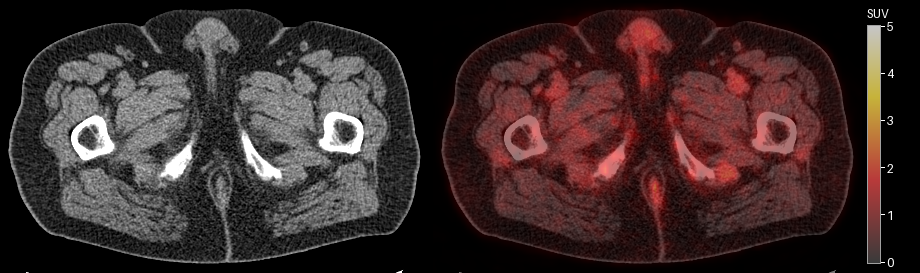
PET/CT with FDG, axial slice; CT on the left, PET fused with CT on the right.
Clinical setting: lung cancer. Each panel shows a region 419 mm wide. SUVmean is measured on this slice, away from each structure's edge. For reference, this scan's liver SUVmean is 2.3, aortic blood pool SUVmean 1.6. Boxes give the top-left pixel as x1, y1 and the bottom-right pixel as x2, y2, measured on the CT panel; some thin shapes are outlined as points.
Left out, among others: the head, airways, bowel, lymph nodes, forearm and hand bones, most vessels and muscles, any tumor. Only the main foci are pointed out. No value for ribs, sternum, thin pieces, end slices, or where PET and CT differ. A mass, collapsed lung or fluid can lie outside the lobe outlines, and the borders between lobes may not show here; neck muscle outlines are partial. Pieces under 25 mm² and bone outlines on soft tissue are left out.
Pelvis.
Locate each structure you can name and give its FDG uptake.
Outlined structures:
Left gluteus maximus: x1=272 y1=164 x2=374 y2=233; SUVmean about 0.4
Right gluteus maximus: x1=65 y1=172 x2=183 y2=239; SUVmean about 0.5
Left inferior pubic (ischiopubic) ramus and ischium: outline 242,131 248,135 249,142 260,157 280,171 280,177 262,179 256,173 247,162; SUVmean about 1.2
Right inferior pubic (ischiopubic) ramus and ischium: x1=161 y1=140 x2=192 y2=179; SUVmean about 1.5
Left femur: x1=319 y1=111 x2=363 y2=153; SUVmean about 0.9
Right femur: x1=71 y1=115 x2=115 y2=159; SUVmean about 0.9